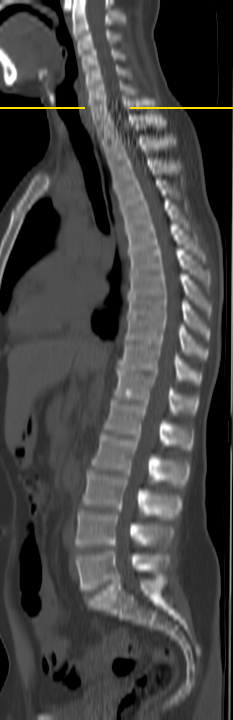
Sagittal CT along the spine; the yellow line, broken over the vertebra, marks the level of the next picture.
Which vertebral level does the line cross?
The line crosses the C7 vertebral body.
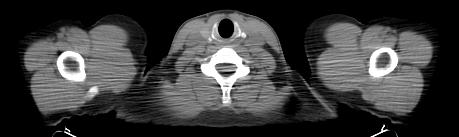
Axial CT, soft-tissue window.
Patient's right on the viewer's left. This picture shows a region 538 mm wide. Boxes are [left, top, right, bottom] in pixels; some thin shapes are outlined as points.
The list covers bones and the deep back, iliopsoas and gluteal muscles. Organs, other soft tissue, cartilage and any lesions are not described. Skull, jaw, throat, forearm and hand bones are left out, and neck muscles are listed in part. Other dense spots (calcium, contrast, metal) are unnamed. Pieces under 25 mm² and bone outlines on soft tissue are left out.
C7 vertebra at outline 223,48 231,49 244,60 255,60 248,67 247,73 235,79 230,87 229,99 225,102 221,85 202,70 201,63 196,59 197,56 204,59. Left humerus: [369, 47, 397, 77]. Right humerus at [57, 51, 84, 81]. Left deep back muscles (part): [233, 82, 253, 105]. The right deep back muscles (part) are at [193, 78, 217, 103].